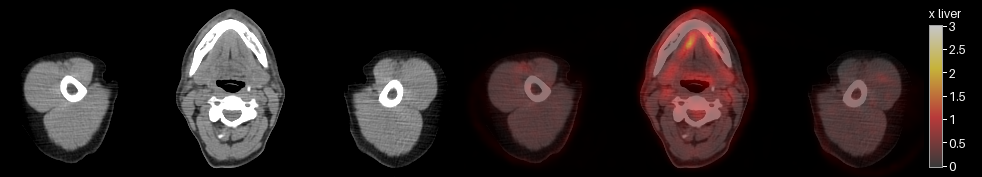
[18F]FDG PET/CT, axial slice; left: CT; right: fused PET/CT.
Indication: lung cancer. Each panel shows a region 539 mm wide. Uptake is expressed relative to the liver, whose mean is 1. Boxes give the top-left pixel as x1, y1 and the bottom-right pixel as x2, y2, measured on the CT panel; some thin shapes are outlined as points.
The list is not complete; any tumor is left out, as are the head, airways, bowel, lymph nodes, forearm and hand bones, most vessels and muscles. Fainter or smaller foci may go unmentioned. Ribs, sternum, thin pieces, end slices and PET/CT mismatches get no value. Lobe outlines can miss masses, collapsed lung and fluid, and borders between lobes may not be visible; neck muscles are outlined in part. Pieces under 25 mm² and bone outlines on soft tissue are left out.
Level of the upper cervical spine.
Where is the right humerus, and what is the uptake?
At x1=61 y1=76 x2=85 y2=101; mean uptake 0.3 times the liver's.
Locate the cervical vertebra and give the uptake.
At x1=208 y1=96 x2=257 y2=126; mean uptake 0.6 times the liver's.
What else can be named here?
Left humerus: x1=380 y1=80 x2=402 y2=106; mean uptake 0.3 times the liver's
There is a focus of increased uptake at the level of the upper neck, over 4 cm in front of the spine, near the midline (peak uptake 1.9 times the liver's mean), at x1=222 y1=37 x2=229 y2=48. There is a focus of increased uptake at the level of the upper neck, over 4 cm in front of the spine (peak uptake 1.5 times the liver's mean), at x1=243 y1=36 x2=248 y2=44.